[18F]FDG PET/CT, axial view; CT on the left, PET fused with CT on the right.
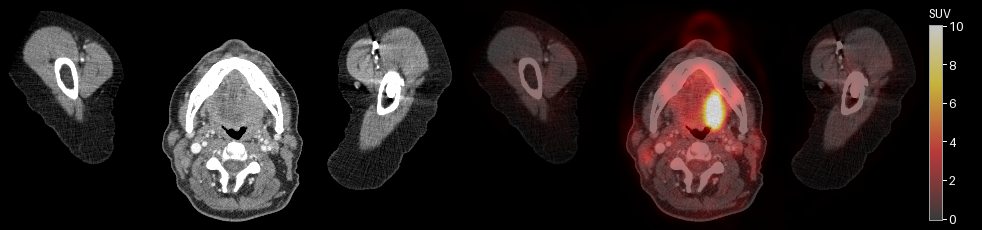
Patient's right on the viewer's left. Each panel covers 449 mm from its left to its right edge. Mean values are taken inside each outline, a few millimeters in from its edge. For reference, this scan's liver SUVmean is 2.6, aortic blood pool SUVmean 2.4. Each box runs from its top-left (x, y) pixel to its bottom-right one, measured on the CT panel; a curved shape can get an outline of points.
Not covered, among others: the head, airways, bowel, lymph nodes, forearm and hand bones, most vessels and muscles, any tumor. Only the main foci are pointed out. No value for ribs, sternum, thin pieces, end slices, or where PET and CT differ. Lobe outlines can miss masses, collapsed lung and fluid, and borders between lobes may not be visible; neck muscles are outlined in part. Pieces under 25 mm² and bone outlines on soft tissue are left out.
Level of the upper cervical spine.
[{"structure": "left humerus", "location": "(377, 71) to (402, 115)", "uptake": "SUVmean 1.1"}, {"structure": "right humerus", "location": "(55, 56) to (77, 99)", "uptake": "SUVmean 0.6"}, {"structure": "cervical vertebrae (parts of two levels)", "location": "(228, 143) to (244, 153) and (207, 159) to (216, 167) and (211, 163) to (228, 191) and (251, 163) to (259, 169) and (234, 166) to (257, 190)"}]
Increased uptake at the level of the upper neck, over 4 cm in front of the spine covers (220, 68) to (264, 132) (peak above SUV 10, the top of the scale).